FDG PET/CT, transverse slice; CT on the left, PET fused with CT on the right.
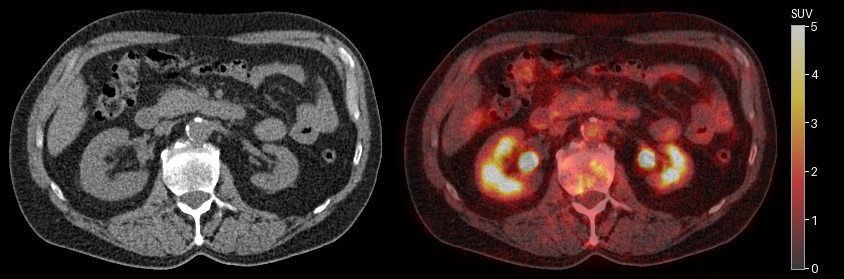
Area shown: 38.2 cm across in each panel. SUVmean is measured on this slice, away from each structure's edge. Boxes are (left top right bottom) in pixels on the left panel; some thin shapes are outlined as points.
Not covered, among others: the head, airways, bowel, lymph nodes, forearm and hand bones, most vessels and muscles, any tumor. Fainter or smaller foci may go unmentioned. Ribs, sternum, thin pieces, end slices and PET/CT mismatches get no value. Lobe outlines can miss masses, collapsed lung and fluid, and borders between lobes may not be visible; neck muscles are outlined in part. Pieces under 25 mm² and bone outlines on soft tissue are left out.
Abdominal level.
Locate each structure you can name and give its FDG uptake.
[{"structure": "left kidney", "location": "(250 144 298 190)", "uptake": "mean SUV 3.6"}, {"structure": "right kidney", "location": "(79 128 148 200)", "uptake": "mean SUV 3.4"}, {"structure": "liver", "location": "(47 78 86 155)"}, {"structure": "pancreas", "location": "(156 90 195 117)", "uptake": "mean SUV 1.5"}, {"structure": "aorta", "location": "(186 118 211 141)", "uptake": "mean SUV 2.1"}, {"structure": "IVC", "location": "(155 121 172 135)"}, {"structure": "left paraspinal muscles", "location": "(206 210 278 251)", "uptake": "mean SUV 0.7"}, {"structure": "right paraspinal muscles", "location": "(113 216 192 252)", "uptake": "mean SUV 0.7"}, {"structure": "left psoas muscle", "location": "(222 170 234 195)"}, {"structure": "right psoas muscle", "location": "(149 178 166 203)", "uptake": "mean SUV 1.1"}, {"structure": "vertebra", "location": "(162 153 218 194) and outline 213,196 214,196 216,199 218,199 219,201 223,202 224,204 228,204 229,205 231,205 232,209 231,207 226,206 225,204 224,204 223,206 221,206 221,205 219,204 214,198 213,198 211,201 211,203 209,204 209,207 208,209 207,209 206,211 202,212 201,214 198,216 198,232 200,233 200,235 201,236 201,243 200,244 195,243 195,238 196,237 196,222 195,221 195,218 193,217 191,214 189,214 188,212 184,212 182,211 181,208 179,207 179,205 178,204 181,204 182,205 188,205 188,206 191,208 192,210 195,210 196,208 200,207 201,205 204,203 204,202 208,201 209,199 211,199", "uptake": "mean SUV 2.2"}, {"structure": "right rib", "location": "(52 182 63 198)"}, {"structure": "left ribs", "location": "(353 144 362 163) and (315 199 329 212)"}]
On PET there is increased uptake at (243 151 259 166) and (268 146 288 182), in or next to the left kidney (brightest of these: peak above the display maximum of SUV 5). On PET there is increased uptake at (89 164 124 192), (102 139 115 156) and (124 152 142 170), in or next to the right kidney (highest among them: peak above the display maximum of SUV 5).